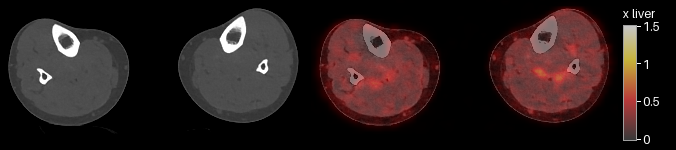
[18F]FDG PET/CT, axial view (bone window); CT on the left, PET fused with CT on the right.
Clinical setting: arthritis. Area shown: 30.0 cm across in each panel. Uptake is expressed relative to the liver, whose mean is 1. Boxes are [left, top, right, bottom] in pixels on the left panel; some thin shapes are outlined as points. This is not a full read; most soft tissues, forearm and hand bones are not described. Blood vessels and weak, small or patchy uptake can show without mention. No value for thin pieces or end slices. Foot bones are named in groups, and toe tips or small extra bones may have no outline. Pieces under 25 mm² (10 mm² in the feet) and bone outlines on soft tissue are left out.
Lower legs.
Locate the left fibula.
At [256, 57, 269, 73].
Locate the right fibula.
At [36, 67, 51, 84].
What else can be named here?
Left tibia: [219, 16, 247, 53]; mean uptake 0.1 times the liver's
Right tibia: [52, 24, 80, 58]; mean uptake 0.1 times the liver's